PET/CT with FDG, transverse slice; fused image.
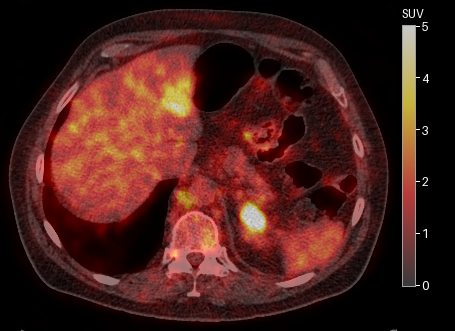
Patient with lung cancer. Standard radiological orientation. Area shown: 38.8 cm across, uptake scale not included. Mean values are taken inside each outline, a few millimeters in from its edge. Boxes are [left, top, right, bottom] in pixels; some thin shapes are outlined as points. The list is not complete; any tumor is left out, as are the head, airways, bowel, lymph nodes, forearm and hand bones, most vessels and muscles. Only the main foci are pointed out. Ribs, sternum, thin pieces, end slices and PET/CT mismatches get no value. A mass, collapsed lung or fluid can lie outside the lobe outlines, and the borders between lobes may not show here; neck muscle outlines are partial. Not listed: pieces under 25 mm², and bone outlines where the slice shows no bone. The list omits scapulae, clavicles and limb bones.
Lower chest and upper abdomen.
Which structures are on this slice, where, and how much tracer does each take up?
[{"structure": "left adrenal gland", "location": "[234, 193, 244, 211]"}, {"structure": "left kidney", "location": "[239, 207, 269, 248]", "uptake": "above SUV 5, the top of the scale"}, {"structure": "liver", "location": "[50, 44, 201, 221]", "uptake": "SUVmean 2.0 outside the focus"}, {"structure": "right lower lobe", "location": "outline 48,142 46,172 50,192 65,212 87,224 119,225 127,219 127,223 132,224 134,213 147,211 162,184 171,179 175,181 167,196 160,246 143,268 130,272 96,271 82,265 68,252 45,214 44,187 47,182 44,169 and [51, 107, 67, 137]", "uptake": "SUVmean 0.3"}, {"structure": "pancreas", "location": "outline 230,145 243,152 269,185 273,198 257,201 253,187 241,175 225,168 224,149", "uptake": "SUVmean 1.5"}, {"structure": "spleen", "location": "[279, 221, 343, 272]", "uptake": "SUVmean 2.0"}, {"structure": "stomach", "location": "[193, 41, 255, 112]", "uptake": "SUVmean 0.1"}, {"structure": "aorta", "location": "[188, 178, 215, 204]", "uptake": "SUVmean 1.6"}, {"structure": "inferior vena cava", "location": "[156, 161, 176, 175]", "uptake": "SUVmean 1.4"}, {"structure": "portal and splenic vein", "location": "[245, 189, 253, 195]"}, {"structure": "left deep back muscles", "location": "[202, 276, 269, 303]", "uptake": "SUVmean 0.7"}, {"structure": "right deep back muscles", "location": "[125, 273, 187, 298]", "uptake": "SUVmean 0.9"}, {"structure": "vertebrae (parts of two levels)", "location": "[166, 212, 228, 276] and [188, 289, 197, 296]", "uptake": "SUVmean 1.8"}, {"structure": "right ribs", "location": "[57, 82, 78, 111] and [36, 153, 43, 180] and [44, 219, 59, 246] and [163, 248, 172, 263] and [93, 275, 116, 283]"}, {"structure": "left ribs", "location": "[333, 87, 346, 104] and [353, 133, 361, 155] and [353, 196, 363, 224] and [218, 248, 238, 271] and [279, 273, 313, 286]"}]
Increased uptake in or close to the left kidney lies at [242, 205, 264, 229]; peak above SUV 5, the top of the scale.
Focal uptake in the liver, at [166, 103, 184, 112]: peak SUV 4.9 in this picture.